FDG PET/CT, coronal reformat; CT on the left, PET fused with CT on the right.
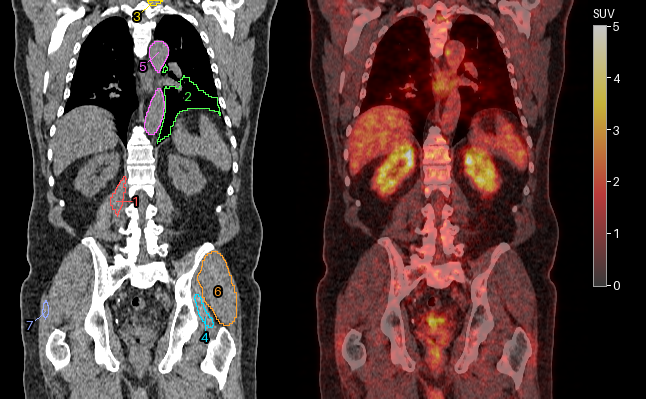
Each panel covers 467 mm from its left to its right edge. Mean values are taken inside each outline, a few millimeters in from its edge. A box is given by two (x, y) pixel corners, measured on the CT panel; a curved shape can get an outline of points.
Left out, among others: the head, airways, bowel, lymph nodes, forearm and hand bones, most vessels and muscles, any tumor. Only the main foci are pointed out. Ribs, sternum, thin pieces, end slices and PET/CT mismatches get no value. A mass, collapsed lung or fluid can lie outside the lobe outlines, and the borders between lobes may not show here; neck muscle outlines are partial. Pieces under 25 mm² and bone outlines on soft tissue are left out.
The plane lies in the back part of the trunk.
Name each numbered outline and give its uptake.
1: right psoas, SUVmean 0.7
2: left lower lobe, SUVmean 0.8, well below the liver
3: left deep back muscles
4: left gluteus minimus, SUVmean 0.8
5: aorta, SUVmean 1.6, below the liver
6: left gluteus medius, SUVmean 0.6
7: right gluteus maximus
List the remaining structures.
Left kidney: (168, 154)-(206, 194); SUVmean 3.2, above the liver
Right kidney: (74, 152)-(119, 196); SUVmean 3.1, above the liver
Liver: (51, 105)-(117, 175); SUVmean 2.1
Right lower lobe: (63, 62)-(136, 143); SUVmean 0.8, well below the liver
Right middle lobe: (71, 81)-(86, 87)
Left upper lobe: (154, 15)-(215, 96); SUVmean 0.6, well below the liver
Right upper lobe: (72, 17)-(132, 80); SUVmean 0.5, well below the liver
Spleen: (173, 114)-(231, 169); SUVmean 1.7, below the liver
Pulmonary artery: (171, 66)-(179, 72)
Right deep back muscles: (120, 0)-(137, 6)
Right gluteus medius: (46, 244)-(89, 329); SUVmean 0.7
Right gluteus minimus: outline (89, 290) (90, 299) (86, 305) (83, 317) (74, 327) (68, 327) (84, 308) (86, 304) (86, 294)
Left psoas: (157, 182)-(172, 218); SUVmean 0.7
Left iliacus: (178, 255)-(191, 271)
Left ilium, acetabulum and ischium: outline (205, 242) (213, 245) (213, 248) (201, 259) (192, 273) (189, 283) (190, 299) (197, 325) (182, 345) (179, 359) (170, 365) (168, 372) (163, 372) (162, 374) (158, 370) (158, 363) (169, 347) (169, 332) (171, 331) (177, 304) (176, 281) (183, 273) (190, 271) (197, 251); SUVmean 0.9
Right ilium, acetabulum and ischium: (82, 236)-(118, 370); SUVmean 0.9
Sacrum: (107, 253)-(168, 293); SUVmean 1.5
Left clavicle: (193, 0)-(199, 3)
Right clavicle: (80, 0)-(87, 1)
Left femur: (201, 328)-(235, 389); SUVmean 0.5
Right femur: (46, 330)-(69, 370); SUVmean 0.3
Left humerus: (225, 0)-(242, 10); SUVmean 0.5
Left scapula: (202, 0)-(233, 36); SUVmean 0.9
Right scapula: (49, 6)-(83, 53) and (44, 71)-(48, 91); SUVmean 0.9
Vertebrae (parts of 13 levels): (136, 2)-(150, 10) and (121, 6)-(139, 18) and (146, 6)-(161, 18) and (133, 22)-(150, 38) and (134, 39)-(149, 51) and (135, 51)-(145, 55) and (135, 127)-(140, 128) and (129, 129)-(148, 143) and (127, 146)-(153, 162) and (127, 165)-(154, 183) and (129, 185)-(153, 196) and (126, 204)-(137, 218) and (146, 204)-(156, 216) and outline (131, 219) (133, 226) (140, 230) (137, 243) (133, 241) (131, 231) (128, 233) (122, 233) (119, 231) (120, 227) (126, 230) and (144, 219)-(161, 241) and (147, 236)-(166, 256) and (115, 238)-(138, 254); SUVmean 1.9
Right ribs: (101, 7)-(117, 16) and (128, 21)-(132, 27) and (82, 26)-(90, 36) and (74, 43)-(79, 53) and (69, 58)-(75, 68) and (65, 73)-(71, 81) and (63, 90)-(68, 98) and (57, 107)-(62, 117) and (49, 126)-(54, 136) and (48, 150)-(50, 158) and (49, 176)-(52, 184) and (60, 200)-(62, 205)
Left ribs: (160, 6)-(175, 12) and (182, 15)-(196, 25) and (152, 21)-(154, 27) and (201, 32)-(207, 42) and (207, 49)-(213, 57) and (211, 64)-(217, 72) and (215, 79)-(219, 89) and (218, 97)-(224, 108) and (225, 116)-(229, 126) and (230, 137)-(236, 145) and (232, 163)-(236, 171) and (228, 185)-(231, 194) and (216, 206)-(219, 211)
On PET there is increased uptake at (170, 155)-(175, 164), (181, 178)-(187, 181) and (191, 170)-(193, 173), in or next to the left kidney (brightest of these: peak above SUV 5, the top of the scale). On PET there is increased uptake at (89, 165)-(91, 168), (93, 182)-(97, 184) and (107, 150)-(115, 166), in or next to the right kidney (brightest of these: peak above SUV 5, the top of the scale).